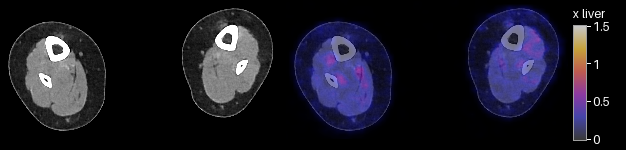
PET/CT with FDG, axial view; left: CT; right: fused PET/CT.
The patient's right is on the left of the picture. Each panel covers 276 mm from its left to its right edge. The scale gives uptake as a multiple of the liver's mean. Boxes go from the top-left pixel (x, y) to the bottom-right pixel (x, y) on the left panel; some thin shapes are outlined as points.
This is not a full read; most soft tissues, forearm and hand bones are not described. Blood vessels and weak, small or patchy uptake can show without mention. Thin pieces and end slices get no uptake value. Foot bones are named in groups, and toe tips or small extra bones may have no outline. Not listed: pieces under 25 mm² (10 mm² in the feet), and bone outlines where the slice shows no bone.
The slice passes through the lower legs.
[{"structure": "left fibula", "location": "(237, 59) to (246, 73)"}, {"structure": "right fibula", "location": "(38, 73) to (51, 87)"}, {"structure": "left tibia", "location": "(215, 25) to (239, 50)", "uptake": "mean uptake 0.1 times the liver's"}, {"structure": "right tibia", "location": "(45, 36) to (68, 61)", "uptake": "mean uptake 0.1 times the liver's"}]